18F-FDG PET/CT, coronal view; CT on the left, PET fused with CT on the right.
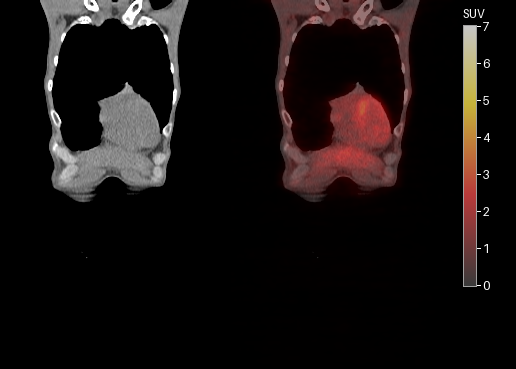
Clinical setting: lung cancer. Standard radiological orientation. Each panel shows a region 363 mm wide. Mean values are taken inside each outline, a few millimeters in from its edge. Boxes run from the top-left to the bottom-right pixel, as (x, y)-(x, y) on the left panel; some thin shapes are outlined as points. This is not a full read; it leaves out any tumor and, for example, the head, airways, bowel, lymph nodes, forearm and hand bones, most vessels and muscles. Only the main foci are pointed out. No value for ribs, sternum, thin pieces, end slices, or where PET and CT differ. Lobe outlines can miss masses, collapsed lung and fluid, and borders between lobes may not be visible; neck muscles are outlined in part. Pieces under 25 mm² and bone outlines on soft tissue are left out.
The plane lies in the front part of the trunk.
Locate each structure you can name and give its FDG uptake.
On this slice:
Liver: (87, 146)-(144, 168); SUVmean 2.1
Right middle lobe: (52, 71)-(110, 147); SUVmean 0.3, well below the liver
Left upper lobe: (129, 37)-(172, 126) and (129, 43)-(132, 50) and (139, 90)-(144, 95) and (142, 28)-(145, 35); SUVmean 0.2, well below the liver
Right upper lobe: (57, 30)-(78, 72) and (103, 81)-(112, 89) and (77, 64)-(87, 80)
Left thyroid lobe: (113, 0)-(125, 5)
Right thyroid lobe: (103, 0)-(112, 5)
Myocardium: (143, 101)-(155, 138)
Right ventricle: (101, 84)-(153, 143); SUVmean 1.7, below the liver
Left clavicle: (123, 0)-(141, 23); SUVmean 0.6
Right clavicle: (84, 0)-(97, 12); SUVmean 0.8
Right ribs: (73, 17)-(89, 25) and (61, 34)-(65, 42) and (54, 56)-(58, 65) and (48, 81)-(51, 91) and (52, 111)-(60, 124)
Left ribs: (142, 17)-(156, 25) and (164, 36)-(166, 42) and (170, 64)-(172, 72) and (172, 90)-(175, 104) and (167, 124)-(170, 130)